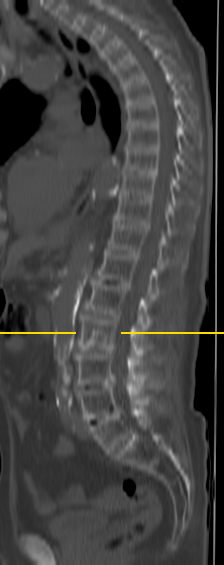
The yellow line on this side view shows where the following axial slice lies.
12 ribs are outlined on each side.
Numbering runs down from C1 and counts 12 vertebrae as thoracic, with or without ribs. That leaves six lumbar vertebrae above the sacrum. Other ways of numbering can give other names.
The line crosses the L3 vertebral body.
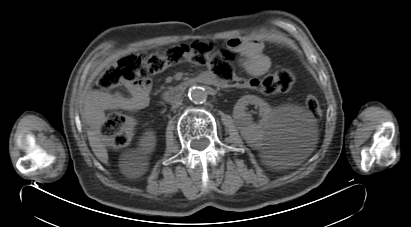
Axial CT, soft-tissue window.
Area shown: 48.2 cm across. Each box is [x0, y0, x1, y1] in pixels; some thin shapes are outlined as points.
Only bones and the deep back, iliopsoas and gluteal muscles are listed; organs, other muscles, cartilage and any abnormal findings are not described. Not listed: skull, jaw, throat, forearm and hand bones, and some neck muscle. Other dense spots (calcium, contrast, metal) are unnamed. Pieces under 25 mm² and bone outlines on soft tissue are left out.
Part of L2 at [206, 153, 214, 161] and [192, 158, 199, 166]. The L3 vertebra is at outline 190,109 209,113 214,120 218,140 224,145 243,150 229,150 219,157 207,151 205,178 201,159 197,154 192,157 191,166 181,161 163,163 181,150 177,125 180,117. Left rib 9 at [310, 57, 315, 61]. Left rib 10: [320, 72, 326, 82]. Right rib 11: [76, 116, 80, 130]. The left humerus is at [361, 122, 394, 169]. The right humerus is at [19, 135, 53, 169]. The left paraspinal muscles are at [212, 155, 262, 193]. Right paraspinal muscles at [150, 166, 200, 197]. Left psoas muscle: [222, 115, 240, 144]. The right psoas muscle is at [165, 124, 176, 152].